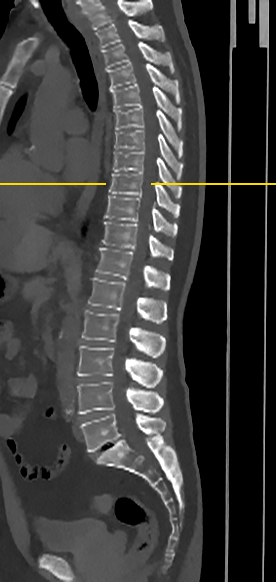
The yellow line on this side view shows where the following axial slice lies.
The slice is at T9.
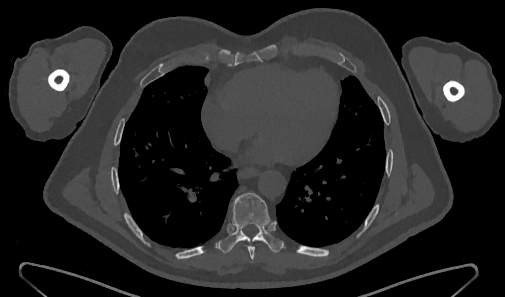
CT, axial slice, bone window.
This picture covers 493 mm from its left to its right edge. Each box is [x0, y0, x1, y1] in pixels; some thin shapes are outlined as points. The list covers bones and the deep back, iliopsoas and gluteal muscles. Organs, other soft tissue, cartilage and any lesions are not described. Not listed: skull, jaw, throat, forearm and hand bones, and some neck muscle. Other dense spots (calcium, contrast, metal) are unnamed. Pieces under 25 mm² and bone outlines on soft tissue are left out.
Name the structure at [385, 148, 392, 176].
Left 7th rib.
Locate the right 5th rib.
At [140, 63, 164, 86].
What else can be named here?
Left 5th rib: [339, 54, 355, 72]
Part of T8: [248, 247, 254, 258]
Right deep back muscles: [201, 245, 247, 267]
Right humerus: [46, 67, 69, 91]
T9 vertebra: [219, 193, 280, 252]
Left humerus: [443, 79, 465, 102]
Sternum: [234, 52, 262, 64]
Left 9th rib: [296, 246, 329, 256] and [268, 222, 275, 234] and [278, 239, 285, 247]
Right 6th rib: [114, 117, 124, 144]
Right 9th rib: [174, 247, 206, 258] and [227, 224, 232, 234] and [215, 240, 221, 247]
Left deep back muscles: [256, 245, 303, 270]
Left 8th rib: [358, 203, 378, 236]
Right 8th rib: [124, 213, 149, 246]
Right 7th rib: [111, 167, 118, 193]
Left 6th rib: [378, 96, 389, 124]